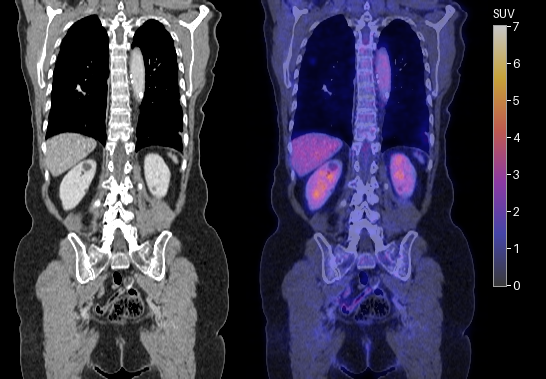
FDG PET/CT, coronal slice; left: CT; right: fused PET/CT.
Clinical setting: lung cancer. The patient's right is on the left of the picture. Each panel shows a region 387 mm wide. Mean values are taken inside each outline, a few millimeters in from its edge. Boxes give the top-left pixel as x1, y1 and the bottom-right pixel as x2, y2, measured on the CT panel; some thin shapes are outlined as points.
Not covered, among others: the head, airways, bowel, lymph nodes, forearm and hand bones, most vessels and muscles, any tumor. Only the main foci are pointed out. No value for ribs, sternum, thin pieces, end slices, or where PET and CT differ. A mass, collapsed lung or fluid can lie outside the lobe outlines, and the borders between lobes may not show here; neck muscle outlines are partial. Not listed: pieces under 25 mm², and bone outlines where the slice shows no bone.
The plane lies in the back part of the trunk.
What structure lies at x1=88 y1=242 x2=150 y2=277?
Sacrum, SUVmean about 1.4.
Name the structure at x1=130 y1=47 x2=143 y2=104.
Aorta, SUVmean about 2.0, below the liver.
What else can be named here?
Right ilium: x1=67 y1=233 x2=91 y2=282; SUVmean about 1.1
Left gluteus medius: x1=165 y1=236 x2=181 y2=265; SUVmean about 0.6
Right kidney: x1=59 y1=159 x2=95 y2=209; SUVmean about 2.9, above the liver
Left gluteus maximus: x1=144 y1=257 x2=197 y2=378; SUVmean about 0.7
Right deep back muscles: x1=102 y1=0 x2=115 y2=16; SUVmean about 1.1
Left upper lobe: x1=133 y1=19 x2=172 y2=46; SUVmean about 0.5, well below the liver
Liver: x1=45 y1=133 x2=95 y2=175; SUVmean about 2.5
Left kidney: x1=144 y1=154 x2=170 y2=198; SUVmean about 2.8, similar to the liver
Left deep back muscles: x1=130 y1=193 x2=151 y2=232 and x1=124 y1=0 x2=137 y2=18; SUVmean about 0.9
Left lower lobe: x1=135 y1=43 x2=182 y2=151 and x1=132 y1=41 x2=136 y2=46; SUVmean about 0.7, well below the liver
Right upper lobe: x1=60 y1=15 x2=107 y2=50; SUVmean about 0.6, well below the liver
Left scapula: outline 201,6 207,8 207,12 192,32 191,89 189,95 187,95 186,92 190,85 191,34 188,28 184,27 179,21 183,23 193,21 198,16; SUVmean about 0.9
Vertebrae (parts of 17 levels): x1=118 y1=2 x2=122 y2=8 and x1=114 y1=11 x2=125 y2=20 and x1=105 y1=19 x2=117 y2=27 and x1=123 y1=19 x2=136 y2=29 and x1=123 y1=30 x2=128 y2=44 and x1=111 y1=32 x2=115 y2=46 and x1=111 y1=45 x2=126 y2=59 and x1=110 y1=60 x2=125 y2=72 and x1=111 y1=71 x2=127 y2=83 and x1=111 y1=84 x2=128 y2=97 and x1=110 y1=98 x2=129 y2=110 and x1=108 y1=111 x2=129 y2=125 and x1=108 y1=126 x2=129 y2=140 and x1=106 y1=143 x2=115 y2=155 and x1=125 y1=144 x2=129 y2=153 and x1=108 y1=161 x2=112 y2=170 and x1=125 y1=161 x2=131 y2=172 and x1=102 y1=176 x2=131 y2=204 and x1=137 y1=184 x2=141 y2=187 and x1=102 y1=193 x2=128 y2=220 and x1=128 y1=195 x2=131 y2=202 and x1=94 y1=201 x2=100 y2=205 and outline 104,212 106,212 108,221 120,220 125,225 129,225 128,234 123,232 123,229 119,226 115,226 111,232 108,230 105,226 107,224 106,221 104,220 102,222 and x1=129 y1=212 x2=132 y2=219 and x1=101 y1=225 x2=112 y2=243 and x1=124 y1=227 x2=136 y2=241; SUVmean about 1.5
Right lower lobe: x1=45 y1=49 x2=107 y2=143; SUVmean about 0.6, well below the liver
Right scapula: outline 47,6 49,6 50,8 52,8 53,9 60,9 60,12 57,12 56,14 54,15 53,18 51,19 50,22 48,24 48,27 47,28 47,37 45,41 45,53 44,54 44,57 43,58 43,61 42,62 42,80 43,81 43,85 42,87 40,87 38,83 38,75 37,74 37,64 38,63 38,60 40,59 40,56 41,55 41,51 43,48 43,45 44,44 44,39 46,35 46,28 48,25 48,15 46,12 46,8; SUVmean about 1.0
Spleen: x1=167 y1=152 x2=178 y2=164
Left ilium: x1=149 y1=231 x2=171 y2=280; SUVmean about 1.2
Right ribs: x1=63 y1=23 x2=72 y2=29 and x1=108 y1=30 x2=110 y2=37 and x1=54 y1=39 x2=59 y2=48 and x1=50 y1=56 x2=54 y2=65 and x1=47 y1=69 x2=51 y2=78 and x1=46 y1=84 x2=50 y2=95 and x1=45 y1=101 x2=49 y2=112 and x1=43 y1=122 x2=46 y2=130 and x1=41 y1=143 x2=44 y2=153 and x1=44 y1=171 x2=47 y2=179
Left ribs: x1=138 y1=17 x2=150 y2=23 and x1=157 y1=17 x2=169 y2=25 and x1=129 y1=30 x2=132 y2=37 and x1=171 y1=32 x2=178 y2=40 and x1=127 y1=43 x2=129 y2=48 and x1=176 y1=49 x2=181 y2=57 and x1=179 y1=64 x2=183 y2=72 and x1=180 y1=79 x2=184 y2=89 and x1=182 y1=96 x2=185 y2=106 and x1=183 y1=114 x2=186 y2=125 and x1=184 y1=135 x2=187 y2=145 and x1=130 y1=143 x2=133 y2=149 and x1=182 y1=161 x2=185 y2=170
Right gluteus maximus: x1=38 y1=261 x2=92 y2=378; SUVmean about 0.7
Right gluteus medius: x1=59 y1=238 x2=75 y2=273; SUVmean about 0.6
Increased uptake in or close to the right kidney lies at x1=68 y1=191 x2=71 y2=196 and x1=82 y1=174 x2=84 y2=177; highest among them: peak SUV 4.4 in this picture.